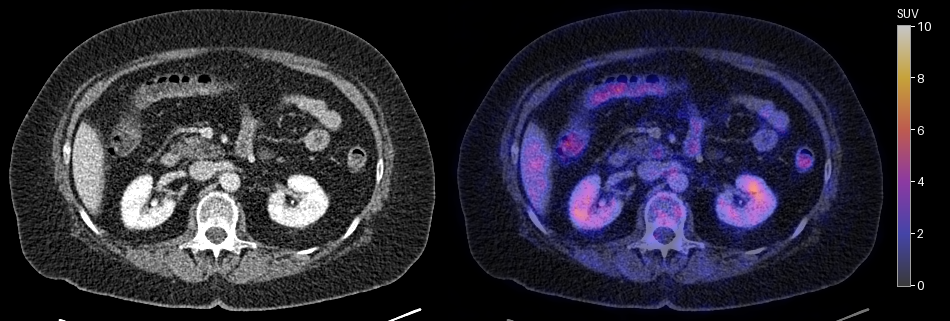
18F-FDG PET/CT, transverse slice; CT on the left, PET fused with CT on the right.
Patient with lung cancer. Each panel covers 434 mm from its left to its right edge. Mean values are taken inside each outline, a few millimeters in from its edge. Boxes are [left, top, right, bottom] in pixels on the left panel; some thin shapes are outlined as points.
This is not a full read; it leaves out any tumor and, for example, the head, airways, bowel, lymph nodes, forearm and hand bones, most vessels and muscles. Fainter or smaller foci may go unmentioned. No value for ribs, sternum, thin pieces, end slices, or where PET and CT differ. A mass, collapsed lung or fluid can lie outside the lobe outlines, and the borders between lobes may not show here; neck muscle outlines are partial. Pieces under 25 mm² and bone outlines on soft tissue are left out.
The slice passes through the abdomen.
Outlined structures:
Left kidney: [267, 174, 328, 226]; SUVmean 3.6
Right kidney: [121, 174, 174, 229]; SUVmean 3.7
Liver: [72, 122, 103, 212]; SUVmean 2.6
Pancreas: [178, 138, 214, 158]; SUVmean 1.3
Aorta: [220, 171, 240, 190]; SUVmean 2.3
Inferior vena cava: [189, 161, 214, 180]; SUVmean 2.0
Left deep back muscles: [223, 250, 292, 283]; SUVmean 1.1
Right deep back muscles: [132, 251, 211, 280]; SUVmean 1.1
Right psoas: [189, 213, 192, 230]
Vertebra: [183, 193, 254, 257]; SUVmean 2.5
Right ribs: [63, 147, 69, 160] and [79, 207, 97, 232]
Left ribs: [377, 158, 382, 180] and [344, 218, 359, 237] and [300, 247, 316, 252]
On PET there is increased uptake at [301, 182, 313, 201], in or next to the left kidney (peak SUV 6.2 in this picture). On PET there is increased uptake at [127, 208, 137, 218], in or next to the right kidney (peak SUV 5.3 in this picture).